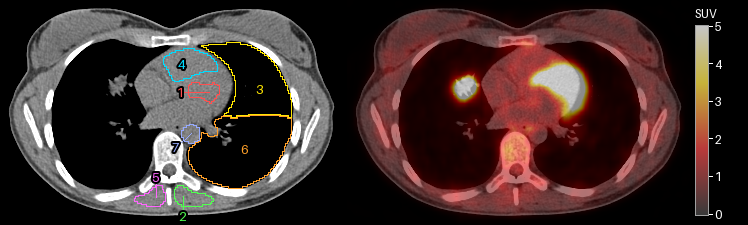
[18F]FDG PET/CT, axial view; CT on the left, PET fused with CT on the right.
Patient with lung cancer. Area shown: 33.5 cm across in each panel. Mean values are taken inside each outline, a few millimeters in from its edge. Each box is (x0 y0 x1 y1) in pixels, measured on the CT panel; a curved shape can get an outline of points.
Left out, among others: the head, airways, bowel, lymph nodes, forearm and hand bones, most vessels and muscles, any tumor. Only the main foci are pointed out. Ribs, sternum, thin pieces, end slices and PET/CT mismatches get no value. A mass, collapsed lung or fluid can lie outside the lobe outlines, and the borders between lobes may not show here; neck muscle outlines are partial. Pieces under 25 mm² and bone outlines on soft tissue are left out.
Chest.
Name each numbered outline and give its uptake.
1: left ventricle, SUVmean 3.2
2: left deep back muscles, SUVmean 0.9
3: left upper lobe, SUVmean 0.5
4: right ventricle, SUVmean 1.7
5: right deep back muscles, SUVmean 1.1
6: left lower lobe, SUVmean 0.5
7: aorta, SUVmean 1.1
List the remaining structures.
Right lower lobe: (52 104 159 189); SUVmean 0.4
Right middle lobe: (52 41 167 114); SUVmean 0.4
Myocardium: (191 72 228 109); peak above SUV 5, the top of the scale
Left atrium: (149 98 210 126); SUVmean 1.1
Right atrium: (135 61 171 104); SUVmean 1.1
Left scapula: (302 110 319 150)
Right scapula: (24 105 41 145)
Sternum: (151 34 188 46)
Vertebrae (parts of two levels): (140 132 199 191) and (166 189 170 204); SUVmean 2.2
Right ribs: (64 44 86 64) and (46 90 53 109) and (44 125 53 147) and (57 161 74 186) and (97 190 133 200)
Left ribs: (255 44 280 64) and (291 90 299 109) and (291 122 299 144) and (269 155 287 181) and (208 185 245 195)
Focal uptake in the right lung field, in or next to the right middle lobe, at (105 75 127 101): peak above SUV 5, the top of the scale.